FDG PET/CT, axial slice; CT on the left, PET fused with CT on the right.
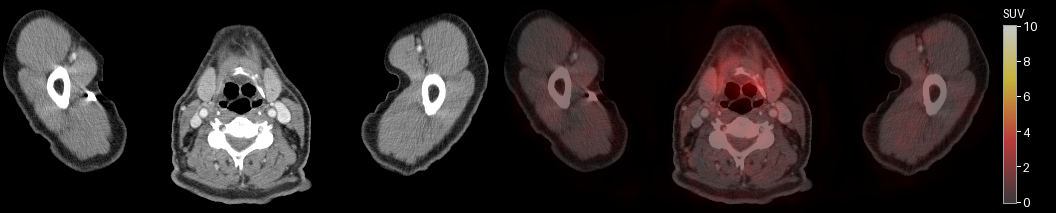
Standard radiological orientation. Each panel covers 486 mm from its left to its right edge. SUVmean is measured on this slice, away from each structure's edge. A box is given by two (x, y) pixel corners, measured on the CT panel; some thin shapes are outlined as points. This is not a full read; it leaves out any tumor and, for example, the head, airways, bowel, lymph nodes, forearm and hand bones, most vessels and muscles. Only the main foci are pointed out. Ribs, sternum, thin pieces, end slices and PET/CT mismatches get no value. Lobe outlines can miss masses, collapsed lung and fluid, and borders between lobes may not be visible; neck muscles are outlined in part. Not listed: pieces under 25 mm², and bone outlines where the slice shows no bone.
Level of the middle cervical spine.
Structures:
- Left humerus: (422, 73)-(444, 115); SUVmean 0.8
- Right humerus: (47, 66)-(69, 108); SUVmean 0.8
- Cervical vertebra: outline (215, 118) (220, 123) (217, 134) (237, 152) (256, 143) (258, 137) (263, 136) (264, 127) (258, 125) (256, 134) (250, 136) (235, 136) (226, 131) (226, 124) (235, 118) (247, 118) (252, 124) (264, 121) (270, 124) (267, 131) (271, 134) (271, 143) (246, 153) (240, 168) (227, 149) (209, 143) (209, 135) (215, 131) (211, 123); SUVmean 1.4
Focal uptake in the middle of the neck, left of the midline, in front of the spine, at (244, 78)-(262, 91): peak SUV 3.2 in this picture. A focus of increased uptake lies in the middle of the neck, right of the midline, in front of the spine, at (212, 76)-(221, 85); peak SUV 2.9 in this picture.